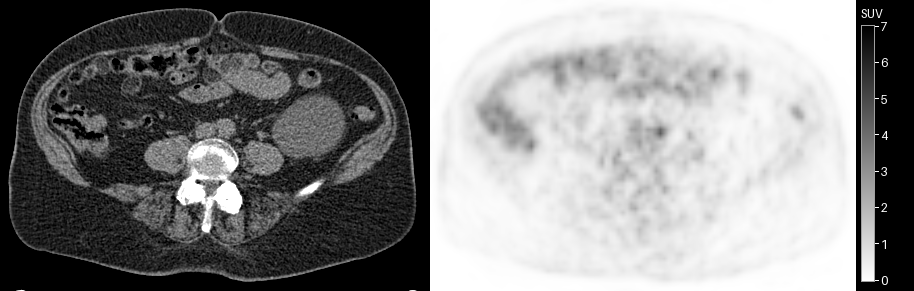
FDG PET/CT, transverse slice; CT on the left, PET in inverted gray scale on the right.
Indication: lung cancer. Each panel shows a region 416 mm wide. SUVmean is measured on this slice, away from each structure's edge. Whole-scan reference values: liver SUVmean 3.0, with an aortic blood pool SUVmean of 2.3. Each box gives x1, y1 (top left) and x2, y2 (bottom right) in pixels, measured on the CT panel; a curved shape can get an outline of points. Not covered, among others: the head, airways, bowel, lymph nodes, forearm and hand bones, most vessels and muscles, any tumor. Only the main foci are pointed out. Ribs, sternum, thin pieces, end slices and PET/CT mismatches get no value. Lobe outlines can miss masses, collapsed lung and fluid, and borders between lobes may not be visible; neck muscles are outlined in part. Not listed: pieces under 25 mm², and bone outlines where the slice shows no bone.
Level of the iliac crests.
Outlined structures:
Aorta: x1=228 y1=122 x2=233 y2=130
Right common iliac artery: x1=217 y1=120 x2=223 y2=126
IVC: x1=197 y1=123 x2=213 y2=135
Left paraspinal muscles: x1=216 y1=202 x2=281 y2=244; mean SUV 0.8
Right paraspinal muscles: x1=136 y1=194 x2=199 y2=239; mean SUV 0.8
Left psoas muscle: x1=245 y1=142 x2=281 y2=173; mean SUV 1.2
Right psoas muscle: x1=148 y1=136 x2=189 y2=172; mean SUV 1.1
Left iliac bone: x1=296 y1=179 x2=322 y2=196
Vertebrae (parts of two levels): x1=190 y1=139 x2=238 y2=170 and outline 194,171 211,178 197,178 195,182 198,186 188,190 181,201 176,194 182,182 190,177 and x1=218 y1=176 x2=241 y2=203 and x1=183 y1=188 x2=204 y2=202 and x1=216 y1=191 x2=233 y2=212 and x1=202 y1=200 x2=210 y2=232; mean SUV 1.4